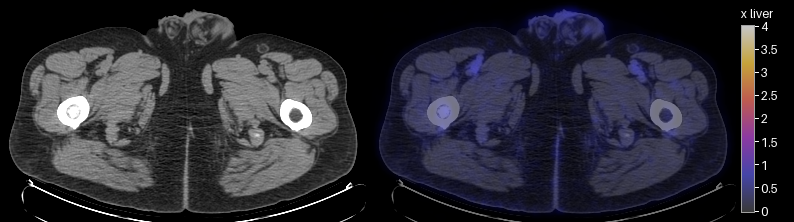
FDG PET/CT, axial view; left: CT; right: fused PET/CT.
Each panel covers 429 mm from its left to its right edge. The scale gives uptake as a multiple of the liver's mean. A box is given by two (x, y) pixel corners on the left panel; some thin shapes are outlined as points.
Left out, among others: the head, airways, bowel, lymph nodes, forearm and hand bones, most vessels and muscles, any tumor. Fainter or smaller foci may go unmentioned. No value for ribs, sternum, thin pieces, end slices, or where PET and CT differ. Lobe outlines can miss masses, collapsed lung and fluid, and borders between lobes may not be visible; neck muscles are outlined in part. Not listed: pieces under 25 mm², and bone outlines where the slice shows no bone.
Level of the upper thighs, below the pelvic bones.
Left gluteus maximus (224, 139)-(311, 193): mean uptake 0.2 times the liver's. Right gluteus maximus, (55, 141)-(148, 188), mean uptake 0.2 times the liver's. Left femur (280, 99)-(311, 130): mean uptake 0.2 times the liver's. Right femur, (57, 96)-(89, 128), mean uptake 0.4 times the liver's.